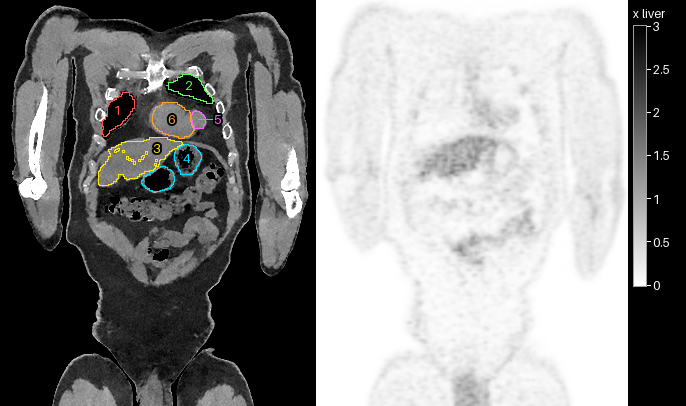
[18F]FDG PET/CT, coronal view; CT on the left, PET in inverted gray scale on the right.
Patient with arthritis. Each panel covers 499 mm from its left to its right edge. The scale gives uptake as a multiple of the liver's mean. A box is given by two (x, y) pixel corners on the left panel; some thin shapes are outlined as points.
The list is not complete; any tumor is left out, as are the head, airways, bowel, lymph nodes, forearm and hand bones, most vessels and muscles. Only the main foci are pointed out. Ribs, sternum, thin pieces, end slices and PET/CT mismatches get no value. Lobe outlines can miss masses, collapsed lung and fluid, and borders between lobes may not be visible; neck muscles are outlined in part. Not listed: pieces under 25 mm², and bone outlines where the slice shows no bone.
The plane lies in the front part of the trunk.
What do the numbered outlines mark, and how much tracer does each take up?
1: right middle lobe, mean uptake 0.1 times the liver's
2: left upper lobe, mean uptake 0.1 times the liver's
3: liver, here 0.9 times the whole liver's mean
4: stomach, mean uptake 0.3 times the liver's
5: myocardium
6: right ventricle, mean uptake 0.6 times the liver's
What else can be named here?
Left humerus: (281, 145)-(298, 189); mean uptake 0.2 times the liver's
Right humerus: (28, 85)-(48, 193); mean uptake 0.2 times the liver's
Sternum: (146, 60)-(165, 91)
Right ribs: (106, 89)-(112, 99) and (96, 109)-(104, 120)
Left ribs: (193, 66)-(202, 75) and (204, 84)-(213, 94) and (216, 102)-(223, 114) and (222, 124)-(231, 139)